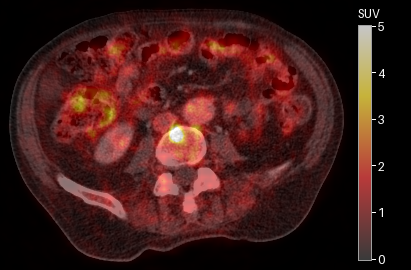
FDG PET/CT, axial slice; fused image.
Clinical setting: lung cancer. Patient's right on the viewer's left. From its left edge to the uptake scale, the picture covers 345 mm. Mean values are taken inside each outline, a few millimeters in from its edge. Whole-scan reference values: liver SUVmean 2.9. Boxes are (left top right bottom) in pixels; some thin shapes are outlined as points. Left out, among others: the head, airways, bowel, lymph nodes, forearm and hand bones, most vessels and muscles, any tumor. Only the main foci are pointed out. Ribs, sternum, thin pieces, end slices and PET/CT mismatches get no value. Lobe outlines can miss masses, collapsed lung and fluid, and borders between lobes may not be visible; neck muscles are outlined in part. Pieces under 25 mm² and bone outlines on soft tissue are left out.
Level of the iliac crests.
Right kidney at (94 123 133 164). The aorta is at (183 97 215 124), SUVmean 1.9, below the liver. Inferior vena cava, (153 111 176 130), SUVmean 1.4, below the liver. Left deep back muscles (200 180 253 226): SUVmean 0.9. Right deep back muscles, (128 193 182 233), SUVmean 1.0. Left psoas, (211 133 236 158), SUVmean 0.8. Right psoas (127 136 155 172): SUVmean 0.6. Right ilium outline 59,176 88,190 109,194 118,200 124,216 98,204 87,203 65,189: SUVmean 1.1. Vertebrae (parts of two levels) (156 127 206 166) and (199 168 218 187) and (154 173 170 195) and (183 174 212 212) and (160 182 178 195): SUVmean 1.9 outside the focus.
Focal uptake in the spine, at (170 127 182 141): peak above SUV 5, the top of the scale.